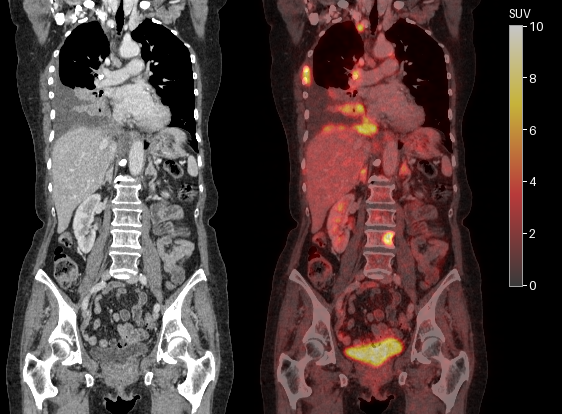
[18F]FDG PET/CT, coronal reformat; left: CT; right: fused PET/CT.
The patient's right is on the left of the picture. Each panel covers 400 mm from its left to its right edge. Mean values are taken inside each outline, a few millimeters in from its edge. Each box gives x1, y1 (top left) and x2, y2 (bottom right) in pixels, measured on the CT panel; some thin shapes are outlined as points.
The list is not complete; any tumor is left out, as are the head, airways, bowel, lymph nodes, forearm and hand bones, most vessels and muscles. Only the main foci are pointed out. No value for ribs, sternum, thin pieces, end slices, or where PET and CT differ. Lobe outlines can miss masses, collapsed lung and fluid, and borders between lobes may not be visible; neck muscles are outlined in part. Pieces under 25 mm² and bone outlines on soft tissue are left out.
The plane lies in the middle of the trunk.
On this slice:
- Left adrenal gland: x1=145 y1=159 x2=156 y2=186
- Right adrenal gland: x1=102 y1=166 x2=112 y2=184
- Urinary bladder: x1=90 y1=343 x2=147 y2=362; peak SUV 9.6 in this picture
- Left kidney: x1=162 y1=191 x2=168 y2=196
- Right kidney: x1=73 y1=193 x2=99 y2=252; SUVmean 3.3
- Liver: x1=51 y1=126 x2=109 y2=233 and x1=164 y1=129 x2=184 y2=141; SUVmean 2.5 away from the foci
- Left lower lobe: x1=169 y1=102 x2=197 y2=151; SUVmean 0.6
- Left upper lobe: x1=131 y1=19 x2=193 y2=107; SUVmean 0.5
- Right upper lobe: x1=59 y1=22 x2=108 y2=88; SUVmean 0.7
- Spleen: x1=187 y1=155 x2=197 y2=175; SUVmean 2.0
- Stomach: x1=149 y1=131 x2=184 y2=158; SUVmean 2.4
- Left thyroid lobe: x1=123 y1=0 x2=132 y2=15; SUVmean 1.2
- Right thyroid lobe: x1=107 y1=0 x2=117 y2=12
- Myocardium: outline 155,97 169,108 170,119 161,128 147,130 138,125 138,121 156,123 163,115 159,107 152,102; SUVmean 1.5
- Left atrium: x1=112 y1=84 x2=151 y2=118; SUVmean 1.8
- Right atrium: x1=112 y1=108 x2=123 y2=120
- Left ventricle: x1=140 y1=102 x2=162 y2=123; SUVmean 1.8
- Aorta: x1=128 y1=140 x2=142 y2=175 and x1=120 y1=41 x2=139 y2=56; SUVmean 2.0
- Left iliac artery: x1=138 y1=274 x2=146 y2=283 and x1=154 y1=303 x2=158 y2=310
- Right iliac artery: x1=93 y1=281 x2=104 y2=291 and x1=82 y1=295 x2=88 y2=308
- Left iliac vein: x1=126 y1=275 x2=137 y2=283 and x1=152 y1=310 x2=158 y2=319
- Right iliac vein: x1=82 y1=308 x2=90 y2=319
- Right common iliac vein: x1=101 y1=270 x2=109 y2=279
- Inferior vena cava: x1=109 y1=140 x2=115 y2=160
- Portal and splenic vein: x1=155 y1=159 x2=160 y2=163
- Pulmonary artery: x1=99 y1=59 x2=142 y2=85; SUVmean 2.0
- Left gluteus medius: x1=192 y1=281 x2=214 y2=349; SUVmean 1.1
- Right gluteus medius: x1=21 y1=282 x2=46 y2=354; SUVmean 1.0
- Left gluteus minimus: x1=181 y1=293 x2=200 y2=349; SUVmean 1.1
- Right gluteus minimus: outline 46,290 50,290 56,300 58,317 44,346 32,353 32,350 37,346 49,316; SUVmean 1.1
- Left psoas: x1=141 y1=208 x2=161 y2=301; SUVmean 1.2
- Left iliopsoas: outline 183,284 184,286 172,304 166,309 163,309 161,307 162,303 171,293; SUVmean 1.0
- Right psoas: x1=79 y1=205 x2=109 y2=298; SUVmean 1.0
- Right iliopsoas: outline 61,292 64,293 72,301 78,303 78,307 75,310 65,302
- Left ilium and acetabulum: outline 199,268 203,271 205,279 199,280 187,290 180,305 180,322 186,329 189,340 175,340 170,343 168,349 173,356 174,362 157,361 157,348 159,347 163,326 163,315; SUVmean 1.0
- Left inferior pubic (ischiopubic) ramus and ischium: x1=145 y1=371 x2=151 y2=384
- Right ilium and acetabulum: outline 38,269 41,269 47,275 64,302 74,312 76,340 78,341 81,362 66,364 65,359 72,348 62,341 52,342 49,337 58,324 59,303 51,288 35,278; SUVmean 1.0
- Right inferior pubic (ischiopubic) ramus and ischium: x1=85 y1=374 x2=93 y2=385
- Left clavicle: x1=140 y1=0 x2=148 y2=8
- Right clavicle: x1=84 y1=0 x2=93 y2=8
- Left femur: x1=167 y1=337 x2=214 y2=412; SUVmean 0.7
- Right femur: x1=23 y1=338 x2=69 y2=408; SUVmean 0.6
- Vertebrae (parts of five levels): x1=120 y1=160 x2=125 y2=164 and x1=114 y1=175 x2=133 y2=181 and x1=112 y1=185 x2=139 y2=203 and x1=112 y1=208 x2=140 y2=225 and x1=112 y1=230 x2=139 y2=248 and x1=109 y1=251 x2=139 y2=272 and x1=110 y1=273 x2=127 y2=277; SUVmean 2.2 away from the focus
- Right ribs: x1=77 y1=17 x2=86 y2=21 and x1=65 y1=31 x2=70 y2=35 and x1=54 y1=50 x2=58 y2=55 and x1=49 y1=66 x2=53 y2=70 and x1=49 y1=78 x2=51 y2=83 and x1=49 y1=92 x2=52 y2=96 and x1=51 y1=110 x2=53 y2=118 and x1=49 y1=131 x2=53 y2=139 and x1=48 y1=159 x2=50 y2=168 and x1=49 y1=183 x2=50 y2=190 and x1=51 y1=207 x2=54 y2=214
- Left ribs: x1=152 y1=18 x2=160 y2=23 and x1=171 y1=30 x2=176 y2=34 and x1=184 y1=43 x2=189 y2=46 and x1=190 y1=54 x2=194 y2=62 and x1=192 y1=72 x2=196 y2=78 and x1=193 y1=89 x2=197 y2=94 and x1=193 y1=109 x2=197 y2=118 and x1=195 y1=133 x2=198 y2=141 and x1=198 y1=157 x2=201 y2=165 and x1=199 y1=185 x2=201 y2=190 and x1=194 y1=208 x2=198 y2=216
Increased uptake in or close to the right kidney lies at x1=80 y1=218 x2=86 y2=221, x1=83 y1=202 x2=89 y2=211 and x1=84 y1=237 x2=87 y2=240; highest among them: peak SUV 5.3 in this picture.
There is a focus of increased uptake in the spine (peak SUV 9.3 in this picture), at x1=128 y1=232 x2=139 y2=244. There is a focus of increased uptake in the chest, right of the midline, next to the right upper lobe (peak SUV 8.6 in this picture), at x1=48 y1=66 x2=56 y2=85. Focal uptake in the lower neck or upper chest, right of the midline, next to the right upper lobe, at x1=102 y1=22 x2=109 y2=31: peak SUV 8.1 in this picture. Increased uptake in the chest, right of the midline, next to the right atrium and the liver covers x1=82 y1=102 x2=122 y2=135 (peak SUV 8.1 in this picture). Focal uptake in the chest, right of the midline, next to the pulmonary artery, at x1=97 y1=68 x2=105 y2=80: peak SUV 6.6 in this picture. Focal uptake at the edge of the right adrenal gland, at x1=106 y1=169 x2=111 y2=174: peak SUV 5.7 in this picture.